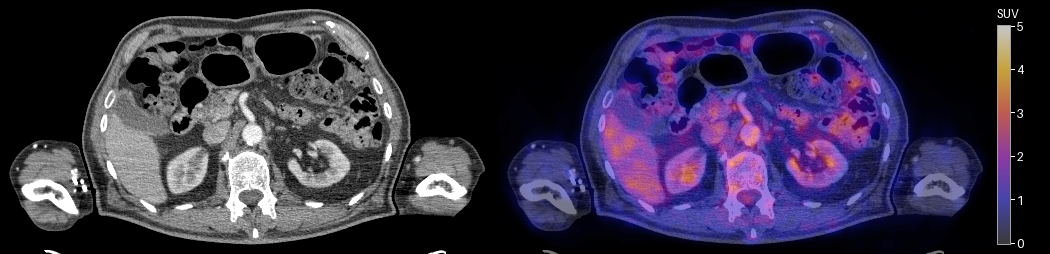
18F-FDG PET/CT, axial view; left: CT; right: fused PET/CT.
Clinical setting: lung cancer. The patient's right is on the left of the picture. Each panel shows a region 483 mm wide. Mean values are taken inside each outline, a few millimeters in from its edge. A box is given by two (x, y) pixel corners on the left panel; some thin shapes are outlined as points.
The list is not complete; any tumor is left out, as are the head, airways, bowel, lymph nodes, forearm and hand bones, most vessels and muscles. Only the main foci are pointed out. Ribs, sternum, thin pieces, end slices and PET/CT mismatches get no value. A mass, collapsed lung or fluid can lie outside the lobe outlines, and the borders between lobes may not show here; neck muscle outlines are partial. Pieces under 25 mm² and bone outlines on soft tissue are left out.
Abdominal level.
Outlined structures:
- Left adrenal gland: (276, 126)-(284, 129)
- Gallbladder: (113, 90)-(167, 134); SUVmean 1.3, below the liver
- Left kidney: (288, 139)-(349, 186); SUVmean 1.9, similar to the liver
- Right kidney: (167, 147)-(207, 192); SUVmean 2.3, similar to the liver
- Liver: (105, 112)-(166, 203); SUVmean 2.2
- Pancreas: (202, 90)-(237, 118); SUVmean 1.9, similar to the liver
- Stomach: (199, 30)-(317, 88); SUVmean 0.2, well below the liver
- Aorta: (242, 124)-(261, 143); SUVmean 2.4, similar to the liver
- Inferior vena cava: (202, 121)-(229, 143); SUVmean 2.2, similar to the liver
- Left deep back muscles: (262, 204)-(335, 232); SUVmean 1.0
- Right deep back muscles: (170, 210)-(250, 234); SUVmean 1.2
- Left psoas: (274, 167)-(283, 188)
- Right psoas: (216, 173)-(224, 197)
- Left humerus: (417, 173)-(465, 199); SUVmean 0.4
- Right humerus: (22, 179)-(76, 213); SUVmean 0.5
- Vertebra: (222, 152)-(277, 220); SUVmean 2.0
- Right ribs: (105, 90)-(113, 106) and (101, 115)-(106, 131) and (107, 161)-(115, 177) and (141, 199)-(155, 211) and (176, 204)-(190, 208)
- Left ribs: (373, 78)-(381, 92) and (384, 102)-(390, 115) and (387, 144)-(390, 158) and (350, 193)-(363, 205) and (307, 203)-(323, 206)